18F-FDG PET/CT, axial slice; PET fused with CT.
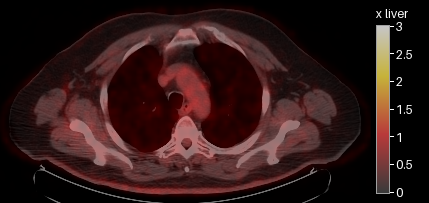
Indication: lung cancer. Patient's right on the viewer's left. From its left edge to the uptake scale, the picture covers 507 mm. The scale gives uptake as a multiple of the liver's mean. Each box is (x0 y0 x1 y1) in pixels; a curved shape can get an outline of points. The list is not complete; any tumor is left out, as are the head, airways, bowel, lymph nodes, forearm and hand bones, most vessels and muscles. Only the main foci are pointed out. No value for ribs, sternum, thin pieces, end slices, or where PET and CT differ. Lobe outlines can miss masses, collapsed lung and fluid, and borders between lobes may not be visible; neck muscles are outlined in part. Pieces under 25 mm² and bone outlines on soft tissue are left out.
Thoracic level.
| Structure | Location | Uptake |
|---|---|---|
| left upper lobe | (195 44 261 146) | mean uptake 0.3 times the liver's |
| right upper lobe | (108 47 177 151) | mean uptake 0.3 times the liver's |
| aorta | (177 70 209 115) | mean uptake 0.7 times the liver's |
| left deep back muscles | (190 154 212 169) | mean uptake 0.4 times the liver's |
| right deep back muscles | (159 154 183 170) | mean uptake 0.4 times the liver's |
| left scapula | outline 288,119 296,119 299,124 285,134 277,149 278,161 270,163 268,151 260,149 237,165 243,154 271,139 282,123 | mean uptake 0.3 times the liver's |
| right scapula | outline 71,118 78,118 85,122 100,141 123,153 130,160 131,166 111,153 105,155 102,164 95,163 95,153 85,141 83,134 69,127 | mean uptake 0.4 times the liver's |
| sternum | (166 29 199 49) | - |
| vertebrae (parts of two levels) | (175 116 196 136) and outline 179,137 182,137 180,144 185,150 191,146 191,137 193,137 198,145 207,149 212,155 207,157 199,152 189,155 175,152 163,157 162,154 173,147 | - |
| right ribs | (122 42 145 61) and (101 87 107 111) and outline 107,125 109,125 115,131 128,150 125,150 113,139 and (158 134 175 155) | - |
| left ribs | (219 34 245 55) and (262 90 268 113) and outline 198,133 218,149 238,146 255,133 258,137 241,152 219,153 202,145 198,140 | - |